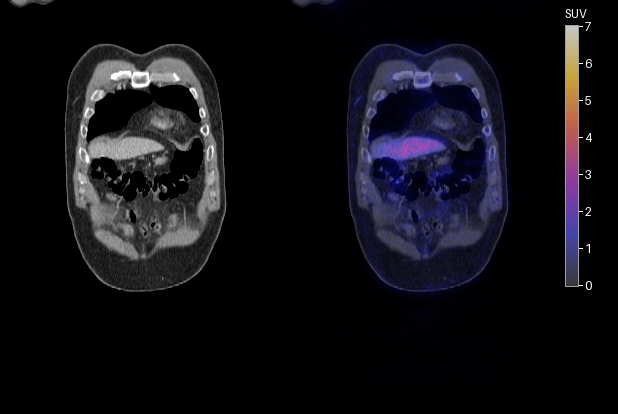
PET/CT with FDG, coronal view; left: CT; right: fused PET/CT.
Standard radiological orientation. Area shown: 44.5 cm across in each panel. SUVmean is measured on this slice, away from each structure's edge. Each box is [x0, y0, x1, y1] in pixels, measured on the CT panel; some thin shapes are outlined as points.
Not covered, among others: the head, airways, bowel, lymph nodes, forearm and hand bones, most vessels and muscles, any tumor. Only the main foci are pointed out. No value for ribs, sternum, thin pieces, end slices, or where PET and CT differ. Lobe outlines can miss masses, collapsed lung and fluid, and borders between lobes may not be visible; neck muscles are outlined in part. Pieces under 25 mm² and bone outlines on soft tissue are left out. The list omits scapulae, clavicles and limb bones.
The plane lies in the front part of the trunk.
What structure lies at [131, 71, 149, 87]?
Sternum.
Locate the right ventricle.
At [152, 109, 173, 128].
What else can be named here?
Right upper lobe: [117, 92, 135, 96]
Left upper lobe: [150, 86, 198, 121]; SUVmean 0.3
Right ribs: [91, 90, 102, 100] and [85, 109, 94, 117] and [81, 127, 86, 136] and [79, 150, 88, 160]
Stomach: [154, 157, 165, 164]
Left ribs: [174, 73, 177, 78] and [189, 88, 196, 96] and [199, 109, 204, 117] and [200, 126, 207, 136] and [207, 146, 212, 160]
Liver: [87, 137, 163, 160]; SUVmean 2.1
Right middle lobe: [87, 94, 149, 139]; SUVmean 0.2